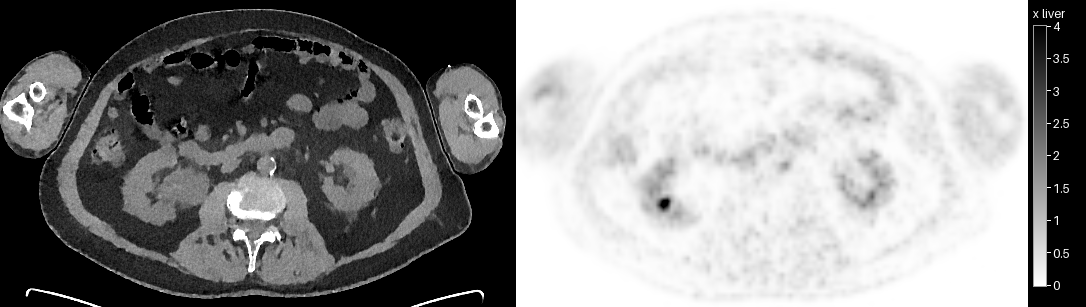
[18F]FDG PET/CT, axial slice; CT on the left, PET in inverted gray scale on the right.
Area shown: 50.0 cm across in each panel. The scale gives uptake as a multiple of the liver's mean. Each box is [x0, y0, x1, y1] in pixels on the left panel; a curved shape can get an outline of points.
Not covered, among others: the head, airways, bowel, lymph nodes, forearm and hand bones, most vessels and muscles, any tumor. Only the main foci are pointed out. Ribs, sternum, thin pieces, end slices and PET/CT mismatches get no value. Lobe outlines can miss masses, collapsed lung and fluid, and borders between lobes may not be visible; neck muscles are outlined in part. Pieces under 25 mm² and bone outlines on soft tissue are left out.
The slice passes through the abdomen.
| Structure | Location | Uptake |
|---|---|---|
| left kidney | [322, 149, 380, 210] | about 1.1 x liver |
| right kidney | [123, 148, 175, 222] | about 1.1 x liver |
| aorta | [258, 155, 275, 174] | about 1.1 x liver |
| IVC | [221, 160, 238, 171] | - |
| left paraspinal muscles | [261, 235, 328, 282] | about 0.4 x liver |
| right paraspinal muscles | [178, 238, 245, 278] | about 0.3 x liver |
| left psoas muscle | [283, 182, 305, 223] | about 0.3 x liver |
| right psoas muscle | [200, 186, 227, 225] | about 0.3 x liver |
| vertebrae (parts of two levels) | [227, 200, 269, 219] and outline 236,231 243,232 244,236 252,241 270,232 274,234 274,242 264,242 258,249 252,271 249,271 249,252 244,241 233,239 233,232 and [275, 231, 281, 240] | - |
Increased uptake in or close to the left kidney lies at [354, 192, 357, 198]; up to 2.5 x liver. Increased uptake in or close to the right kidney lies at [141, 197, 154, 211]; peak above the display maximum of 4 x liver.